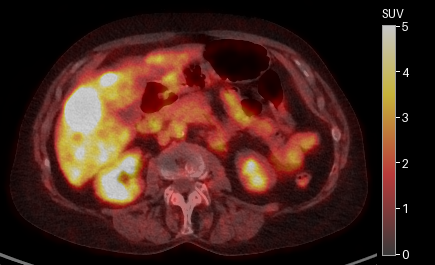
PET/CT with FDG, axial slice; PET fused with CT.
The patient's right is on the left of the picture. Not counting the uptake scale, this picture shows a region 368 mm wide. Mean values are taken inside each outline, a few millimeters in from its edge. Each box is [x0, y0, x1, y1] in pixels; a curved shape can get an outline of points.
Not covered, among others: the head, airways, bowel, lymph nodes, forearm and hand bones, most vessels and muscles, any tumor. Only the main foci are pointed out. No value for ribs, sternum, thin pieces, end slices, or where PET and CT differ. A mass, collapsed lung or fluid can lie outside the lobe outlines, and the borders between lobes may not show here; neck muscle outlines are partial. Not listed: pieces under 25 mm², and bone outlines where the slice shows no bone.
The slice passes through the abdomen.
Structures:
- Left kidney: [235, 149, 276, 191]
- Right kidney: [93, 149, 145, 202]; above the display maximum of SUV 5
- Liver: outline 183,44 203,44 202,57 187,63 179,77 169,83 150,78 140,101 140,117 135,118 134,137 114,160 101,166 85,182 80,185 70,183 59,168 53,142 56,119 63,108 67,90 84,73 119,63 127,56 145,56 152,50; mean SUV 2.5
- Pancreas: [167, 93, 209, 120]; mean SUV 2.1
- Stomach with its contents: [167, 38, 271, 92]; mean SUV 0.4
- Aorta: [169, 119, 186, 137]; mean SUV 2.9
- IVC: [158, 132, 169, 145]
- Left paraspinal muscles: [195, 202, 259, 242]; mean SUV 0.8
- Right paraspinal muscles: [117, 209, 179, 242]; mean SUV 0.8
- Left psoas muscle: [211, 158, 228, 188]; mean SUV 1.1
- Right psoas muscle: [146, 161, 157, 194]; mean SUV 0.9
- Vertebrae (parts of two levels): [161, 161, 203, 178] and [195, 183, 209, 204] and [164, 186, 173, 203] and [171, 192, 200, 234]
- Right rib: [45, 160, 49, 168]
- Left rib: [332, 130, 340, 140]
On PET there is increased uptake at [249, 162, 253, 170], in or next to the left kidney (peak above the display maximum of SUV 5). Increased uptake in or close to the right kidney lies at [100, 144, 107, 161] and [102, 157, 133, 199]; highest among them: peak above the display maximum of SUV 5.
Further areas of uptake in the abdomen or pelvis: [65, 88, 100, 134], [101, 74, 116, 85] and [75, 147, 84, 158]; brightest of these: peak above the display maximum of SUV 5.